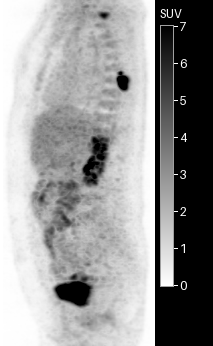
FDG PET maximum intensity projection (MIP), seen from the left side, shoulders to thighs, in inverted gray scale.
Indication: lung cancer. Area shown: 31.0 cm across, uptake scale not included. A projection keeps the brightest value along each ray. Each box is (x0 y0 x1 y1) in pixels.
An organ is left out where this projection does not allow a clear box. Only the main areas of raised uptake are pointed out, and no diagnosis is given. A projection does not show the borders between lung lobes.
From top to bottom:
- Liver: (26 100 109 195); projected value about SUV 2.9
- Urinary bladder: (51 272 94 309); peak above SUV 7, the top of the scale
- Kidney region: (73 128 112 193); peak above SUV 7, the top of the scale
There is a focus of increased uptake at the level of the chest (peak above SUV 7, the top of the scale), at (115 70 130 91). Focal uptake at the level of the lower neck or upper chest, at (96 11 110 19): peak above SUV 7, the top of the scale.
Further increased uptake at (52 210 72 231), (44 234 52 249), (36 191 45 204) and (45 225 54 235) (brightest of these: peak SUV 6.0 in this picture) lies outside the named organs, though on this projection it may overlap them. There is also increased uptake at (55 180 79 211) and (45 182 53 187) on this projection (brightest of these: peak SUV 5.4 in this picture).